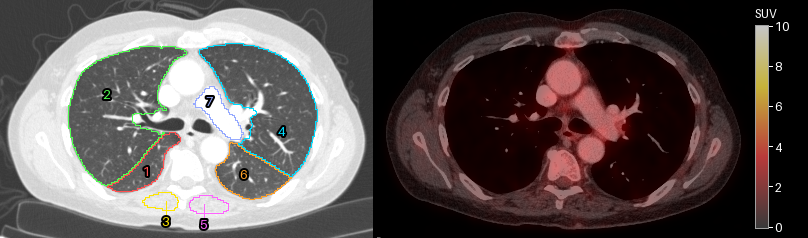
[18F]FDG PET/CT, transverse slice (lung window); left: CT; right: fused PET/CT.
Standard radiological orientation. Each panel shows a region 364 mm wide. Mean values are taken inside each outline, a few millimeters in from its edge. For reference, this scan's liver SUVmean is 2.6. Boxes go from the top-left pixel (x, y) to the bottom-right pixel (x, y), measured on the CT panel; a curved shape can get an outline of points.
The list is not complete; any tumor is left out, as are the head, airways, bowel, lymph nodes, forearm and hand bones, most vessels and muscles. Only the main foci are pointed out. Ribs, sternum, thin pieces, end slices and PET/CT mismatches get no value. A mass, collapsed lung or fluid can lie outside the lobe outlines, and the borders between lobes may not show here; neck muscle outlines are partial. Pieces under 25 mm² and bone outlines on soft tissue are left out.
Thoracic level.
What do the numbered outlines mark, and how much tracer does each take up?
1: right lower lobe, SUVmean 0.6, well below the liver
2: right upper lobe, SUVmean 0.5, well below the liver
3: right deep back muscles, SUVmean 0.9
4: left upper lobe, SUVmean 0.5, well below the liver
5: left deep back muscles, SUVmean 0.8
6: left lower lobe, SUVmean 0.7, well below the liver
7: pulmonary artery, SUVmean 2.3, similar to the liver
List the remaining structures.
Aorta: (170, 60) to (203, 93) and (201, 137) to (228, 162); SUVmean 2.3, similar to the liver
Left scapula: (307, 138) to (343, 187)
Right scapula: (36, 132) to (73, 186)
Sternum: (179, 30) to (209, 47)
Vertebrae (parts of two levels): (171, 149) to (203, 181) and (168, 186) to (204, 198) and (179, 202) to (184, 208); SUVmean 2.5
Right ribs: (124, 35) to (149, 48) and (78, 55) to (97, 70) and (61, 86) to (72, 105) and (62, 123) to (71, 154) and (82, 174) to (114, 199)
Left ribs: (238, 32) to (251, 42) and (281, 51) to (297, 64) and (310, 83) to (321, 102) and (312, 126) to (321, 157) and (258, 180) to (297, 205)